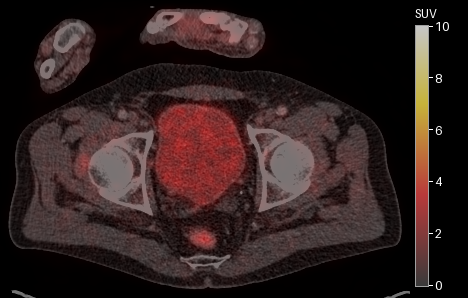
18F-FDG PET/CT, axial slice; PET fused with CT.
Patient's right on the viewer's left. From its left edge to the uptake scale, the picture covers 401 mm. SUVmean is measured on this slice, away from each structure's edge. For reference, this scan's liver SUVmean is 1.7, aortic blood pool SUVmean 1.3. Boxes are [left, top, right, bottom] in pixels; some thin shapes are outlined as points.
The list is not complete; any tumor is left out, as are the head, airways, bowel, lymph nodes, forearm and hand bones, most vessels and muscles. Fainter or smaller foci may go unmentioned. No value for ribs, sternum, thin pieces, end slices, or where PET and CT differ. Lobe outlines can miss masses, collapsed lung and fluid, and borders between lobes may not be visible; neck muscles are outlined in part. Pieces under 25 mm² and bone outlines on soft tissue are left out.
Pelvis.
Urinary bladder, [156, 104, 244, 194], peak SUV 3.6 in this picture. Left external iliac or femoral artery: [276, 106, 287, 114]. The right external iliac or femoral artery is at [117, 109, 127, 119]. Left external iliac or femoral vein at [264, 108, 275, 120]. Right external iliac or femoral vein at [128, 112, 138, 124]. The left gluteus maximus is at outline 370,205 380,217 380,228 370,236 301,248 255,270 239,273 225,270 225,263 257,238 284,229 335,222, SUVmean 0.4. The right gluteus maximus is at outline 40,212 70,222 149,238 175,258 181,271 178,274 164,273 135,257 101,245 33,236 30,223, SUVmean 0.4. The left gluteus medius is at [321, 165, 364, 219], SUVmean 0.6. Right gluteus medius, [33, 157, 73, 216], SUVmean 0.5. Left gluteus minimus, outline 341,148 346,149 346,162 340,176 320,197 308,202 308,195 324,179, SUVmean 0.8. Right gluteus minimus outline 63,169 67,169 80,185 101,198 102,204 91,204 63,187 60,182 60,172: SUVmean 0.7. The left iliopsoas is at [274, 108, 327, 136], SUVmean 0.6. The right iliopsoas is at [79, 112, 124, 136], SUVmean 0.6. Left hip bone around the acetabulum [247, 125, 309, 211]: SUVmean 0.6. Right hip bone around the acetabulum, [102, 131, 153, 214], SUVmean 0.6. Sacrum: [184, 255, 229, 267]. The left femur is at [269, 140, 315, 184], SUVmean 0.3. The right femur is at [88, 146, 133, 191], SUVmean 0.3.